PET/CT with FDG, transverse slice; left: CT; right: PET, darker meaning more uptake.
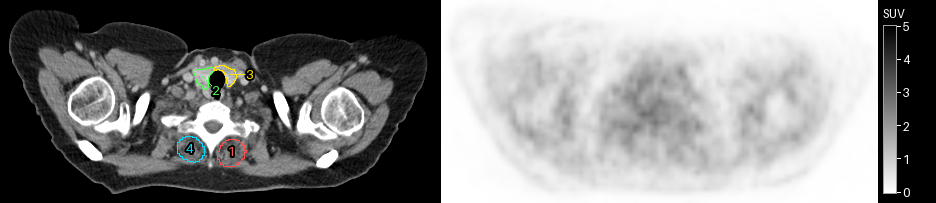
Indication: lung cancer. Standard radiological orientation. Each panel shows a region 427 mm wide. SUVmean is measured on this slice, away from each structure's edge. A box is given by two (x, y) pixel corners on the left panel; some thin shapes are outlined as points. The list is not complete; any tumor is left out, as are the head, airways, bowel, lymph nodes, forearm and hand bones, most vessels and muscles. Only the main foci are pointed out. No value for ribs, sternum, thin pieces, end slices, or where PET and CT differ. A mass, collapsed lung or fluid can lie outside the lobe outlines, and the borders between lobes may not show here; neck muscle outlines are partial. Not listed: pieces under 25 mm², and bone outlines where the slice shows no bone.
The slice passes through the thoracic inlet.
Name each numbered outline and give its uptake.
1: left deep back muscles, SUVmean 1.5
2: right thyroid lobe, SUVmean 2.0
3: left thyroid lobe
4: right deep back muscles, SUVmean 1.5
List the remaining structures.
Left clavicle: (274, 91)-(289, 126)
Right clavicle: (130, 93)-(148, 128)
Left humerus: (321, 88)-(363, 135); SUVmean 0.7
Right humerus: (68, 77)-(114, 126); SUVmean 0.9
Left scapula: (296, 104)-(337, 139) and (317, 150)-(338, 167); SUVmean 1.2
Right scapula: (93, 105)-(130, 135) and (78, 140)-(101, 160); SUVmean 1.3
Vertebrae (parts of two levels): (199, 102)-(229, 118) and outline (199, 114) (209, 117) (201, 123) (208, 134) (218, 133) (223, 127) (219, 119) (227, 116) (231, 122) (244, 123) (249, 133) (246, 136) (227, 133) (210, 152) (207, 142) (198, 133) (177, 130) (180, 123) (195, 120); SUVmean 2.1
Right rib: (162, 116)-(185, 125)
Left rib: (244, 121)-(258, 130)